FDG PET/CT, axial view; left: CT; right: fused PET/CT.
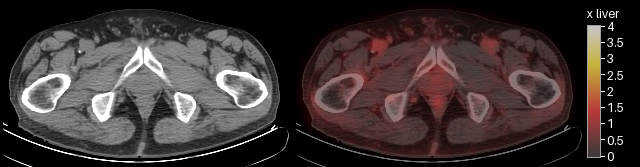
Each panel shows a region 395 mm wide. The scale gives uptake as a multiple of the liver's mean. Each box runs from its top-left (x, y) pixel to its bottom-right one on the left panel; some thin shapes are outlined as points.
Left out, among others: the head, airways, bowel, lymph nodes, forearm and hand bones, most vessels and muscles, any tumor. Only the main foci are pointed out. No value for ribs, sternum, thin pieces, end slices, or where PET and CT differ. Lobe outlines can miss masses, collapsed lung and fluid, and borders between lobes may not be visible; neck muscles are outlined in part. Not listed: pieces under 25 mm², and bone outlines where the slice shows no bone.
Pelvis.
Outlined structures:
- Left gluteus maximus: (155, 111) to (257, 142); mean uptake 0.3 times the liver's
- Right gluteus maximus: (36, 111) to (132, 143); mean uptake 0.3 times the liver's
- Left iliopsoas: (211, 47) to (232, 64); mean uptake 0.2 times the liver's
- Right iliopsoas: (52, 48) to (74, 68); mean uptake 0.3 times the liver's
- Left ischium: (174, 92) to (195, 122); mean uptake 0.3 times the liver's
- Left pubic bone: (144, 47) to (166, 80); mean uptake 0.5 times the liver's
- Right ischium: (92, 92) to (113, 121); mean uptake 0.4 times the liver's
- Right pubic bone: outline (139, 47) (142, 57) (141, 64) (118, 83) (125, 66); mean uptake 0.6 times the liver's
- Left femur: (216, 69) to (267, 107); mean uptake 0.2 times the liver's
- Right femur: (22, 73) to (70, 112); mean uptake 0.3 times the liver's